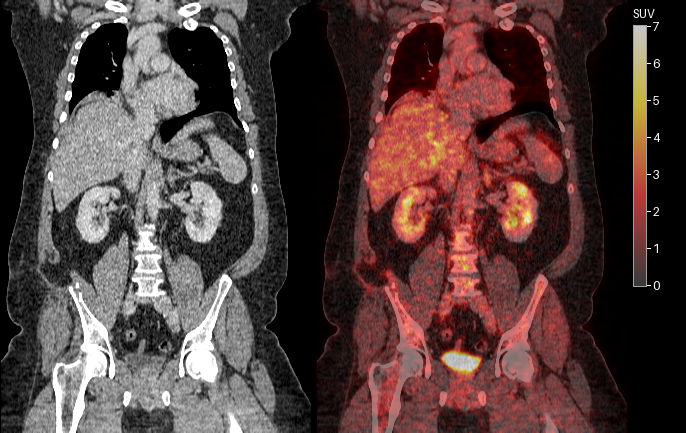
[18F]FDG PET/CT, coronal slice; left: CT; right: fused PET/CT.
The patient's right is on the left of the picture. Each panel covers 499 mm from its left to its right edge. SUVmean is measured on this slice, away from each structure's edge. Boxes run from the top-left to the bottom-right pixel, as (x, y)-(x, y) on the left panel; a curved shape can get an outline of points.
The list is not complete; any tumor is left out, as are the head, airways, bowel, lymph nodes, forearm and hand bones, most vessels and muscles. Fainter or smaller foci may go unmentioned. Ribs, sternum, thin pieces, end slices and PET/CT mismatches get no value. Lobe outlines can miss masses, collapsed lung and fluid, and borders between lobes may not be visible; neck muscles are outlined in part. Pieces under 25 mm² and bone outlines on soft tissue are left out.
The plane lies in the middle of the trunk.
Anatomy and uptake:
- Left adrenal gland: (167, 165)-(181, 186)
- Right adrenal gland: (120, 178)-(123, 185)
- Urinary bladder: (124, 352)-(164, 370); peak above SUV 7, the top of the scale
- Left kidney: (185, 180)-(221, 241); SUVmean 3.2
- Right kidney: (76, 186)-(120, 241); SUVmean 3.3
- Liver: (53, 118)-(132, 211) and outline (199, 120) (205, 120) (210, 125) (193, 128) (184, 138) (176, 143) (171, 143) (171, 139) (178, 131) and (141, 148)-(146, 168); SUVmean 2.8
- Left lower lobe: outline (211, 101) (224, 101) (232, 105) (234, 103) (235, 115) (240, 125) (235, 123) (235, 120) (227, 111) (209, 111) (192, 117) (175, 130) (168, 140) (164, 140) (160, 132) (160, 127) (163, 124) (189, 114) (195, 111) (197, 107) (201, 107); SUVmean 0.2
- Right middle lobe: (69, 77)-(120, 106); SUVmean 0.7
- Left upper lobe: (169, 28)-(232, 106); SUVmean 0.6
- Right upper lobe: (74, 24)-(126, 80); SUVmean 0.6
- Pancreas: (202, 169)-(205, 171)
- Spleen: (204, 133)-(246, 183); SUVmean 1.7
- Stomach: (160, 139)-(201, 160); SUVmean 2.0
- Left thyroid lobe: (157, 0)-(168, 16); SUVmean 1.5
- Right thyroid lobe: (140, 0)-(156, 18); SUVmean 1.3
- Myocardium: (164, 77)-(195, 115); SUVmean 2.1
- Left atrium: (143, 75)-(175, 108); SUVmean 1.6
- Right atrium: (124, 81)-(149, 111); SUVmean 1.8
- Left ventricle: (166, 82)-(184, 110); SUVmean 1.8
- Aorta: (134, 36)-(159, 66) and (145, 180)-(159, 218); SUVmean 1.9
- Left iliac artery: (173, 309)-(177, 320)
- Left iliac vein: outline (165, 294) (170, 298) (173, 316) (178, 322) (177, 331) (172, 331) (169, 327) (167, 313) (155, 306) (155, 302) (161, 300); SUVmean 2.1
- Right iliac vein: (124, 291)-(132, 310)
- Inferior vena cava: (122, 105)-(154, 190); SUVmean 2.2
- Portal and splenic vein: (202, 157)-(210, 166)
- Pulmonary artery: (148, 54)-(168, 70); SUVmean 1.8
- Left gluteus medius: (226, 287)-(250, 351); SUVmean 1.4
- Right gluteus medius: (39, 287)-(69, 366); SUVmean 0.9
- Left gluteus minimus: (214, 304)-(231, 357); SUVmean 1.1
- Right gluteus minimus: outline (69, 298) (78, 309) (81, 317) (81, 344) (78, 350) (62, 361) (61, 358) (68, 351) (74, 331) (74, 322) (68, 303); SUVmean 0.9
- Left iliopsoas: (166, 255)-(217, 329) and (218, 392)-(222, 400) and (223, 367)-(224, 372); SUVmean 1.0
- Right iliopsoas: (75, 234)-(128, 325); SUVmean 1.1
- Left ilium and acetabulum: outline (224, 274) (229, 277) (230, 286) (221, 300) (221, 305) (211, 330) (209, 342) (212, 348) (209, 351) (196, 351) (187, 361) (183, 361) (183, 374) (180, 376) (180, 354) (182, 353) (183, 341) (187, 334) (195, 330) (210, 312) (217, 297) (221, 277); SUVmean 1.8
- Left inferior pubic (ischiopubic) ramus: (161, 390)-(168, 404)
- Right ilium and acetabulum: outline (76, 281) (83, 303) (106, 330) (106, 340) (111, 351) (114, 369) (111, 378) (108, 376) (109, 364) (105, 363) (100, 355) (94, 351) (84, 351) (80, 348) (84, 340) (83, 328) (79, 311) (68, 290) (68, 285); SUVmean 1.9
- Right inferior pubic (ischiopubic) ramus: (123, 392)-(130, 404)
- Left clavicle: (179, 4)-(199, 16); SUVmean 1.7
- Right clavicle: (105, 0)-(125, 12); SUVmean 1.0
- Left femur: (186, 351)-(217, 383) and (229, 412)-(242, 432); SUVmean 0.8
- Right femur: (52, 351)-(106, 432); SUVmean 1.3
- Vertebrae (parts of three levels): (136, 231)-(153, 248) and (135, 255)-(160, 271) and (132, 277)-(164, 295); SUVmean 3.1
- Right ribs: (113, 17)-(126, 21) and (92, 22)-(98, 27) and (82, 32)-(87, 36) and (75, 41)-(81, 48) and (71, 56)-(76, 65) and (68, 73)-(73, 81) and (65, 92)-(70, 100) and (60, 112)-(65, 121) and (52, 137)-(57, 147) and (48, 171)-(51, 179)
- Left ribs: (183, 19)-(196, 29) and (210, 26)-(217, 31) and (221, 36)-(227, 42) and (225, 49)-(231, 55) and (228, 62)-(234, 70) and (230, 79)-(235, 87) and (235, 97)-(239, 110) and (242, 122)-(248, 130) and (249, 148)-(252, 156) and (252, 184)-(256, 192)
Increased uptake in or close to the left kidney lies at (194, 217)-(200, 226), (198, 184)-(209, 196) and (207, 210)-(214, 222); brightest of these: peak above SUV 7, the top of the scale. Increased uptake in or close to the right kidney lies at (83, 219)-(89, 222), (87, 197)-(95, 207) and (89, 227)-(95, 230); brightest of these: peak SUV 6.6 in this picture.